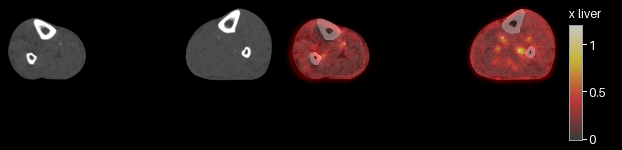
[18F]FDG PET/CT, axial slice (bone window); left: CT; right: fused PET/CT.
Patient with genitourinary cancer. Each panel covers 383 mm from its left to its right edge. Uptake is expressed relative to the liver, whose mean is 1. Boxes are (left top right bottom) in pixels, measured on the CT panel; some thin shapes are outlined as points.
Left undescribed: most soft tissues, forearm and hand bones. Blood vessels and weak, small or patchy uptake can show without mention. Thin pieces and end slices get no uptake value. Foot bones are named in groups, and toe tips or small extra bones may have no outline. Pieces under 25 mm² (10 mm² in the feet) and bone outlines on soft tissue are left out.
The slice passes through the lower legs.
Anatomy and uptake:
- Left fibula: (241 46 251 57)
- Right fibula: (26 52 36 64)
- Left tibia: (218 9 240 33); mean uptake 0.1 times the liver's
- Right tibia: (33 18 56 40); mean uptake 0.2 times the liver's